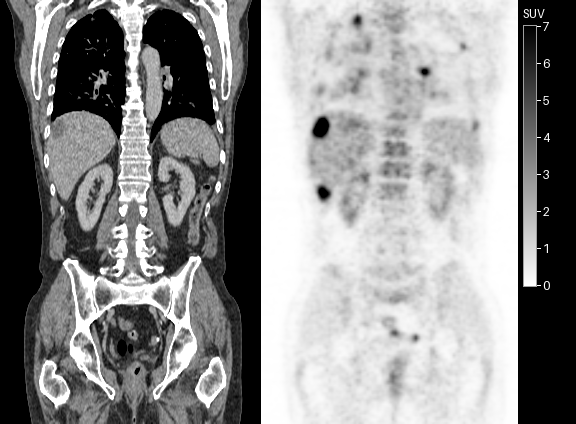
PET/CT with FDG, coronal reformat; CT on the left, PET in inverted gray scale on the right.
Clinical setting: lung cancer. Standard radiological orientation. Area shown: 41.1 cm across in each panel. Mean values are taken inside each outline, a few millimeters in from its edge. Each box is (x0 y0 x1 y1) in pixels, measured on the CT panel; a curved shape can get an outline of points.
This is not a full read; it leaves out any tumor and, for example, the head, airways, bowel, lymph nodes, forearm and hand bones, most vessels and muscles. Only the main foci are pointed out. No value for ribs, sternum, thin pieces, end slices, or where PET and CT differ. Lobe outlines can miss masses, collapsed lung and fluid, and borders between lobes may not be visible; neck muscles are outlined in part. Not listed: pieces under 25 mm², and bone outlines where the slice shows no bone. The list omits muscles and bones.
The plane lies in the back part of the trunk.
Structures:
Left kidney: (157 158 194 226); SUVmean about 2.2
Right kidney: (76 163 112 230); SUVmean about 2.2
Liver: (48 113 114 194); SUVmean about 2.1
Left lower lobe: (151 58 214 140); SUVmean about 0.9
Right lower lobe: outline 116,58 119,58 124,64 117,68 114,73 118,81 123,79 121,85 124,88 124,102 120,105 119,136 117,136 109,122 98,113 88,112 87,110 52,113 54,94 56,96 64,96 67,91 63,82 57,82 58,66 105,62; SUVmean about 1.0
Left upper lobe: (142 9 204 59); SUVmean about 0.8
Right upper lobe: outline 86,15 88,15 87,22 90,29 99,37 93,38 88,31 85,31 82,34 83,42 74,40 71,43 71,48 75,53 81,53 81,57 84,60 99,61 59,65 64,39 72,26 and (99 9 124 59); SUVmean about 1.3
Pancreas: (193 161 197 164)
Spleen: (160 118 218 166); SUVmean about 1.9
Aorta: (142 47 162 121); SUVmean about 1.7
Increased uptake in or close to the right kidney lies at (101 176 104 179); peak SUV 4.3 in this picture.
A focus of increased uptake lies in the chest, left of the midline, next to the aorta and the left lower lobe, at (158 66 169 78); peak over SUV 7, where the scale ends. There is a focus of increased uptake in the right lung field, in or next to the right upper lobe (peak SUV 6.7 in this picture), at (90 15 100 29). There is a focus of increased uptake in the spine (peak SUV 4.4 in this picture), at (126 152 130 153). There is a focus of increased uptake in the spine (peak SUV 4.2 in this picture), at (128 146 131 149). There is a focus of increased uptake in the chest, right of the midline (peak SUV 4.0 in this picture), at (88 69 104 93). There is a focus of increased uptake in the right lung field (peak SUV 3.8 in this picture), at (103 41 109 52).
There is also increased uptake at (51 116 67 138) and (56 186 69 200) (brightest of these: peak over SUV 7, where the scale ends).